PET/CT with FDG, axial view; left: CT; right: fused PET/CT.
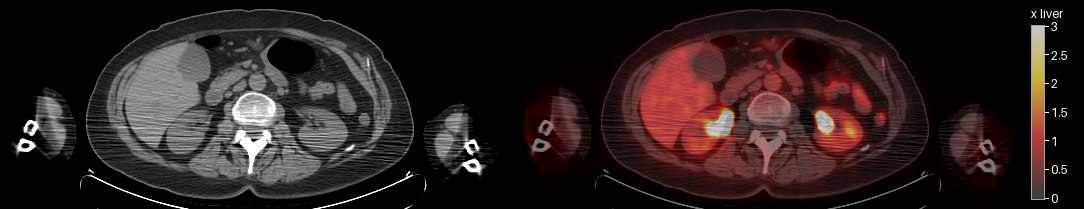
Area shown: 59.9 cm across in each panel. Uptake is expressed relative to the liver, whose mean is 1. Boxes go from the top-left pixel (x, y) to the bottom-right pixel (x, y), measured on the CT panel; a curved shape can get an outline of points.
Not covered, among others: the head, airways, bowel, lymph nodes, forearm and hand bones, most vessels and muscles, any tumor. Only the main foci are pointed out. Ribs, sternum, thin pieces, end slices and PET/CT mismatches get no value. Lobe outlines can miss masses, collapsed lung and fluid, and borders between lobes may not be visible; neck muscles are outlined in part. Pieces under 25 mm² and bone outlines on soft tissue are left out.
Abdominal level.
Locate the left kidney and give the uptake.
At (298, 109) to (347, 149); mean uptake 1.2 times the liver's.
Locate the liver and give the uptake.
At (125, 42) to (200, 147); mean uptake on this slice 1.0 times the whole liver's mean.
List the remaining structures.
Gallbladder: (178, 45) to (209, 81); mean uptake 0.4 times the liver's
Inferior vena cava: (233, 80) to (245, 91)
Right deep back muscles: (193, 147) to (245, 176); mean uptake 0.5 times the liver's
Left deep back muscles: (257, 144) to (314, 182); mean uptake 0.3 times the liver's
Right psoas: (219, 104) to (230, 132)
Vertebrae (parts of two levels): (233, 93) to (274, 122) and (233, 130) to (244, 142) and (264, 131) to (270, 141) and outline (242, 138) (249, 139) (251, 142) (264, 138) (266, 142) (255, 154) (250, 172) (248, 172) (249, 154) (240, 143); mean uptake 0.5 times the liver's
Right kidney: (166, 110) to (205, 152); mean uptake 1.1 times the liver's
Left psoas: (278, 109) to (286, 130)
Pancreas: (218, 65) to (245, 86); mean uptake 0.6 times the liver's
Aorta: (248, 73) to (265, 90); mean uptake 0.8 times the liver's
Increased uptake in or close to the left kidney lies at (300, 111) to (318, 133); peak above 3 times the liver's mean, the top of the scale. On PET there is increased uptake at (190, 109) to (218, 136), in or next to the right kidney (peak above 3 times the liver's mean, the top of the scale).